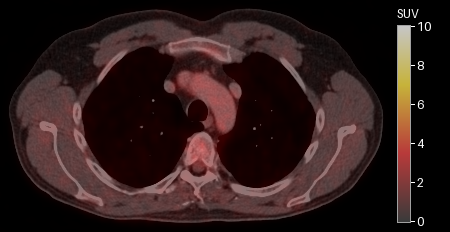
FDG PET/CT, axial slice; fused image.
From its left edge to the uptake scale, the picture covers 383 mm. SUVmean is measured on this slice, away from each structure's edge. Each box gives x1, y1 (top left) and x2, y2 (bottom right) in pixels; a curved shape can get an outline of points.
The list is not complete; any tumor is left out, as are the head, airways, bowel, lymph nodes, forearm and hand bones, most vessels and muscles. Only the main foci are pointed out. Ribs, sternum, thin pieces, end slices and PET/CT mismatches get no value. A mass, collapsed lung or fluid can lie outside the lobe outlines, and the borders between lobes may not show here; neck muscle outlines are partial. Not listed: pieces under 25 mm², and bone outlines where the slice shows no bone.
The slice passes through the chest.
Outlined structures:
- Left lower lobe: outline 219,155 274,181 265,186 244,184
- Left upper lobe: x1=218 y1=55 x2=314 y2=180; SUVmean about 0.5
- Right upper lobe: x1=84 y1=48 x2=201 y2=186; SUVmean about 0.5
- Aorta: x1=192 y1=75 x2=235 y2=131; SUVmean about 1.9
- Left deep back muscles: x1=202 y1=182 x2=231 y2=203; SUVmean about 1.1
- Right deep back muscles: x1=164 y1=182 x2=192 y2=203; SUVmean about 1.2
- Left scapula: outline 350,125 355,126 354,131 342,139 337,155 309,191 308,199 288,205 292,199 304,194 324,171 337,150 339,129
- Right scapula: outline 42,121 51,123 56,128 56,150 65,169 87,193 99,198 101,204 77,196 78,187 60,165 54,151 53,135 40,127
- Sternum: x1=170 y1=36 x2=229 y2=59
- Vertebrae (parts of two levels): x1=184 y1=133 x2=214 y2=166 and x1=181 y1=173 x2=215 y2=194 and x1=166 y1=185 x2=174 y2=192; SUVmean about 2.1
- Right ribs: x1=98 y1=52 x2=125 y2=83 and x1=73 y1=104 x2=80 y2=123 and x1=75 y1=130 x2=84 y2=151 and outline 87,159 98,165 119,189 127,192 145,189 167,177 179,166 181,168 161,192 127,194 102,181
- Left ribs: x1=281 y1=59 x2=305 y2=91 and x1=316 y1=110 x2=323 y2=131 and x1=304 y1=141 x2=317 y2=163 and x1=230 y1=179 x2=289 y2=195